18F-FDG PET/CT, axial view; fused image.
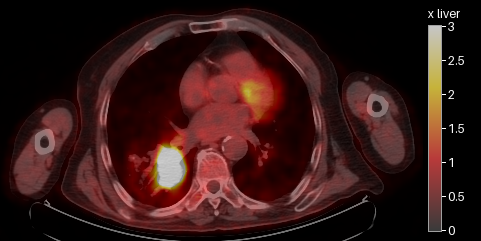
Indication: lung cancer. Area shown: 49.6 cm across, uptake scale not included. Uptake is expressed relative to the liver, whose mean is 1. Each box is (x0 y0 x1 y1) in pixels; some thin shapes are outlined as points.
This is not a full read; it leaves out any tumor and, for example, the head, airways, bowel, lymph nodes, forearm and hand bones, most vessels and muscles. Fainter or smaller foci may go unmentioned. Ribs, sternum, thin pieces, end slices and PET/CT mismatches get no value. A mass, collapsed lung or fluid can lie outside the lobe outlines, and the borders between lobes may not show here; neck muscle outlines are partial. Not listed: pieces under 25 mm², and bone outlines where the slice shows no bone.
Chest.
The lower lobe of the left lung is at (233 135 307 200), about 0.3 x liver. Lower lobe of the right lung: outline 161,136 153,149 148,149 141,155 132,152 126,156 126,175 131,178 131,184 140,186 137,191 134,188 131,194 122,184 111,154 133,142 and (183 150 195 193) and (154 191 169 205) and (142 162 148 167) and (145 188 149 197) and (129 163 133 171) and (134 173 139 178). Middle lobe of the right lung, (107 32 214 153), about 0.2 x liver. Upper lobe of the left lung, (239 32 313 154), about 0.2 x liver. Heart muscle, (237 74 272 112), about 1.8 x liver. Left atrium (192 103 247 137): about 0.7 x liver. The right atrium is at (177 65 205 108), about 0.7 x liver. Right ventricle, (209 50 257 82), about 0.7 x liver. Aorta, (221 136 247 159) and (207 77 229 99), about 0.7 x liver. Left paraspinal muscles: (220 202 247 218). The right paraspinal muscles are at (185 203 211 220), about 0.5 x liver. The left humerus is at (367 94 386 116), about 0.2 x liver. Right humerus (35 129 54 154): about 0.2 x liver. The left scapula is at (295 188 320 210). Right scapula at (121 210 128 217). Sternum: (189 19 224 33). Vertebrae (parts of two levels), (187 150 240 210) and (208 198 219 208), about 0.8 x liver. Right ribs: (100 96 108 125) and (101 146 110 170) and (190 182 197 191) and (114 183 132 207) and outline 184,198 187,200 180,211 159,216 153,215 156,210 168,208. Left ribs: (274 45 305 77) and (313 108 320 130) and (311 147 320 168) and (288 178 308 203) and outline 230,180 241,194 268,206 266,208 251,208 247,206 229,185.
Increased uptake in the chest, right of the midline, next to the lower lobe of the right lung covers (150 142 187 191) (peak above the display maximum of 3 x liver).